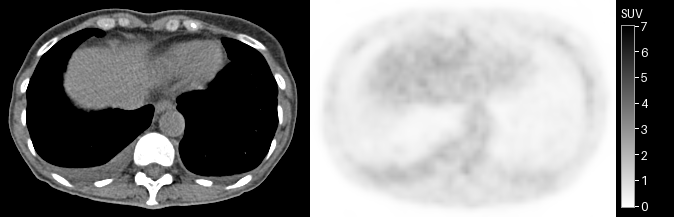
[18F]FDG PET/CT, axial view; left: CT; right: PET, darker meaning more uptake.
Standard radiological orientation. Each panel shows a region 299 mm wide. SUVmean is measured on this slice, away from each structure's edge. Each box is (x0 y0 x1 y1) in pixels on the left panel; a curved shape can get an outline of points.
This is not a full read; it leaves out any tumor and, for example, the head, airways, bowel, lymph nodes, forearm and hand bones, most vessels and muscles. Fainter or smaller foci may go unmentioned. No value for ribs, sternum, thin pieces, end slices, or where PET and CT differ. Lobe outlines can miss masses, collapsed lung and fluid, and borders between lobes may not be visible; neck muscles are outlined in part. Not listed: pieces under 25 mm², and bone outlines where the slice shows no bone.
Level of the lung bases and upper abdomen.
Liver, (63 43 153 109), SUVmean 1.7. Left lower lobe, (177 50 278 176), SUVmean 0.4, well below the liver. Right lower lobe (26 29 153 166): SUVmean 0.4, well below the liver. Left upper lobe: (222 40 253 59). Myocardium: (189 43 224 83). The left ventricle is at (205 49 216 65). Right ventricle (162 40 204 74): SUVmean 1.1, below the liver. The aorta is at (159 110 184 136), SUVmean 1.2, below the liver. Inferior vena cava (113 89 145 109): SUVmean 1.4, below the liver. Left deep back muscles (159 181 213 203): SUVmean 0.8. The right deep back muscles are at (106 180 147 202), SUVmean 0.8. Vertebrae (parts of two levels) at (134 134 173 165) and (136 172 144 180) and (165 174 172 179) and outline 142,178 153,181 167,178 172,182 163,183 159,187 155,194 156,203 148,203 148,189 142,183 137,183. Right ribs: (39 38 56 54) and (22 78 28 91) and (22 109 25 123) and (28 138 35 154) and (52 174 68 185) and (94 179 111 186). Left ribs at (239 35 264 48) and (274 74 284 88) and (277 106 281 122) and (268 140 275 156) and (226 175 250 188) and (196 179 212 185).